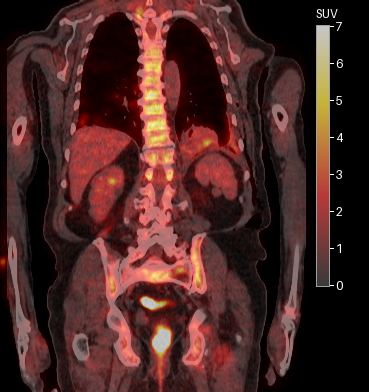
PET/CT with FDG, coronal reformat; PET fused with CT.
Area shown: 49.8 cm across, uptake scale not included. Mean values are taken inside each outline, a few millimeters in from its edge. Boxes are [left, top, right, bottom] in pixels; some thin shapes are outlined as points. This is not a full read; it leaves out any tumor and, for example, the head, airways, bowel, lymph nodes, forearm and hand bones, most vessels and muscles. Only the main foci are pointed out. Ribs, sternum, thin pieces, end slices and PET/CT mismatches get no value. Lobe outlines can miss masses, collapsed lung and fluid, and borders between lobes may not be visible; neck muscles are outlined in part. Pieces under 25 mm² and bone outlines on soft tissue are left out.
The plane lies in the back part of the trunk.
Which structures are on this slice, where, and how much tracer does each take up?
| Structure | Location | Uptake |
|---|---|---|
| right kidney | [88, 165, 123, 220] | SUVmean 2.2 |
| liver | [68, 126, 129, 203] | SUVmean 2.1 |
| left lower lobe | [176, 79, 228, 145] and [189, 131, 191, 136] | SUVmean 0.6 |
| right lower lobe | [77, 64, 140, 145] | SUVmean 0.8 |
| left upper lobe | [166, 19, 224, 110] | SUVmean 0.4 |
| right upper lobe | [84, 13, 137, 72] | SUVmean 0.4 |
| spleen | [195, 154, 236, 198] | SUVmean 2.0 |
| aorta | [163, 62, 179, 110] | SUVmean 1.5 |
| left deep back muscles | [173, 214, 190, 233] and [154, 0, 172, 14] | SUVmean 1.6 |
| right deep back muscles | [129, 0, 144, 14] | - |
| left gluteus maximus | [214, 351, 243, 391] and [230, 274, 252, 333] | SUVmean 0.8 |
| right gluteus maximus | [80, 368, 102, 391] and [65, 298, 75, 322] | SUVmean 0.8 |
| left gluteus medius | [201, 238, 226, 307] | SUVmean 0.8 |
| right gluteus medius | [70, 244, 101, 333] | SUVmean 0.9 |
| right iliacus | [108, 248, 114, 252] | - |
| left hip bone | [182, 309, 205, 365] | SUVmean 2.6 |
| left ilium | [190, 233, 205, 293] | SUVmean 3.5 |
| right hip bone | outline 98,236 102,238 109,260 115,261 117,259 118,261 117,280 122,292 115,296 112,303 120,311 123,320 128,326 129,346 139,358 138,365 133,367 124,365 113,346 118,334 107,322 110,302 106,295 105,270 98,248 93,243 93,240 | SUVmean 2.3 |
| sacrum | [119, 257, 191, 288] | SUVmean 2.8 |
| left femur | [237, 336, 240, 342] | - |
| right femur | [73, 334, 88, 361] | SUVmean 0.4 |
| left humerus | [272, 103, 287, 130] | SUVmean 0.9 |
| right humerus | [12, 114, 25, 145] | SUVmean 1.4 |
| left scapula | outline 199,0 202,0 204,4 208,4 209,6 213,6 214,8 230,9 226,10 225,12 218,12 217,14 219,23 222,24 226,30 228,46 230,47 231,52 233,54 237,54 239,58 239,61 237,63 232,63 231,61 231,54 228,50 226,34 224,28 220,27 217,23 218,21 215,18 217,13 215,9 207,7 206,5 201,5 199,3 | - |
| right scapula | outline 89,13 90,15 89,18 90,19 92,19 92,20 80,20 79,22 77,22 75,24 75,27 73,30 73,33 74,34 74,37 72,38 73,40 71,40 70,41 70,44 68,44 67,45 66,47 66,50 65,51 65,55 67,56 66,58 66,61 67,62 67,67 65,68 65,72 64,73 64,80 59,80 59,79 57,78 57,73 58,73 59,71 61,71 62,69 65,67 65,64 66,63 66,58 65,57 65,47 66,46 66,41 68,40 68,38 70,34 72,34 73,33 73,28 71,25 65,25 64,23 60,23 60,21 61,21 62,19 86,19 | SUVmean 0.8 |
| vertebrae (parts of 17 levels) | [146, 0, 151, 5] and [143, 8, 154, 16] and outline 169,9 170,14 168,18 162,20 160,25 159,23 155,25 152,22 152,19 159,19 161,15 163,15 and [131, 13, 147, 25] and [141, 24, 161, 44] and [140, 45, 162, 59] and [139, 60, 161, 78] and [138, 71, 161, 85] and [139, 86, 164, 100] and [138, 99, 164, 115] and [141, 114, 168, 130] and [143, 131, 173, 149] and [145, 148, 173, 166] and [165, 167, 172, 179] and [145, 169, 152, 179] and [140, 184, 154, 207] and [162, 186, 173, 202] and [133, 197, 170, 228] and [178, 201, 187, 209] and [167, 212, 170, 220] and [139, 214, 142, 222] and [141, 221, 169, 233] and outline 171,227 172,235 166,247 158,241 150,243 145,248 142,256 130,262 127,258 129,254 127,248 129,246 135,249 138,247 138,229 140,231 140,241 147,244 148,240 155,234 168,240 171,235 and [174, 248, 184, 256] and [147, 257, 159, 262] | SUVmean 3.9 |
| right ribs | [126, 13, 131, 20] and [94, 15, 102, 25] and [135, 28, 140, 35] and [86, 34, 92, 42] and [138, 41, 141, 48] and [82, 49, 87, 55] and [77, 66, 81, 74] and [75, 83, 79, 91] and [74, 99, 78, 110] and [70, 124, 74, 134] and [65, 150, 69, 160] and [61, 180, 64, 187] | - |
| left ribs | [173, 11, 195, 18] and [162, 24, 168, 31] and [201, 28, 209, 35] and [163, 41, 165, 46] and [209, 41, 215, 48] and [216, 56, 222, 65] and [220, 75, 227, 85] and [226, 94, 231, 104] and [232, 114, 236, 125] and [238, 139, 242, 151] and [245, 171, 248, 181] and [239, 197, 242, 200] | - |
On PET there is increased uptake at [109, 178, 114, 183], in or next to the right kidney (peak SUV 4.8 in this picture).
A focus of increased uptake lies in the lower chest or upper abdomen, left of the midline, at [204, 141, 209, 143]; peak SUV 5.1 in this picture. Focal uptake at the edge of the right deep back muscles, at [135, 6, 144, 18]: peak SUV 4.4 in this picture. Focal uptake in the chest, left of the midline, next to the left lower lobe, at [228, 133, 231, 143]: peak SUV 3.1 in this picture. At the edge of a vertebra, degenerative change or muscle can take up FDG; infection, inflammation or a tumor can look the same.
Further areas of uptake in the abdomen or pelvis: [152, 326, 170, 355] and [140, 296, 165, 308]; brightest of these: peak above SUV 7, the top of the scale.